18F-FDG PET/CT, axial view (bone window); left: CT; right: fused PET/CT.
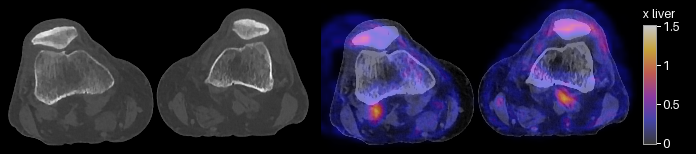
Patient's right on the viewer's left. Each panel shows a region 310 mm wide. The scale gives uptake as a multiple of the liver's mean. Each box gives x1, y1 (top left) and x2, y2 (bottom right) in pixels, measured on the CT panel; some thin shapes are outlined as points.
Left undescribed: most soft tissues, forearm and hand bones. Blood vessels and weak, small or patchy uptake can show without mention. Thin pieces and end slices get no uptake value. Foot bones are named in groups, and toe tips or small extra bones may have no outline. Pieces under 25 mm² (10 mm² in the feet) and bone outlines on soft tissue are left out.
Knee region.
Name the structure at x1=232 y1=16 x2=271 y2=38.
Left patella, mean uptake 0.6 times the liver's.
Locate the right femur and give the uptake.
At x1=32 y1=48 x2=116 y2=107; mean uptake 0.2 times the liver's.
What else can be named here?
Right patella: x1=31 y1=25 x2=77 y2=47; mean uptake 0.4 times the liver's
Left femur: x1=204 y1=41 x2=274 y2=92; mean uptake 0.2 times the liver's
A focus of increased uptake lies in the right knee region, next to the right femur, at x1=51 y1=105 x2=60 y2=117; peak uptake 1.1 times the liver's mean. A blood vessel, other physiologic uptake, inflammation or a lesion can look like this.